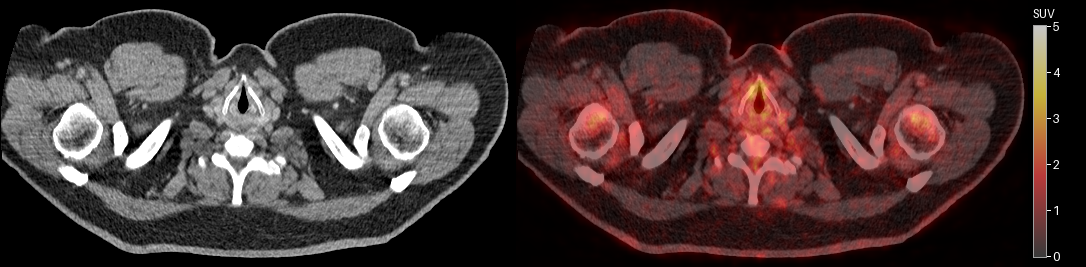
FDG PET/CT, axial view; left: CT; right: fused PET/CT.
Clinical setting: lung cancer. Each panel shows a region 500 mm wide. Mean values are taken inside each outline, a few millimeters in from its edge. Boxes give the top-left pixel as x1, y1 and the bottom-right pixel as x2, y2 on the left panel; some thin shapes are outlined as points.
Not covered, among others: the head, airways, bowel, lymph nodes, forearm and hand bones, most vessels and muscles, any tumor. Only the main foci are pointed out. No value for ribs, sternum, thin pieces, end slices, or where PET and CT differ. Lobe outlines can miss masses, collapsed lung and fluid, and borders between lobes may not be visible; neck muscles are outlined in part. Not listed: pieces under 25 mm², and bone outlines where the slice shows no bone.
The slice passes through the lower neck.
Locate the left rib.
At x1=276 y1=157 x2=284 y2=163.
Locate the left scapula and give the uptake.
At x1=355 y1=126 x2=372 y2=161 and x1=391 y1=171 x2=415 y2=191; SUVmean 1.0.
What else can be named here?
Right thyroid lobe: x1=214 y1=104 x2=221 y2=117
Right clavicle: outline 168,119 169,128 152,156 140,165 127,167 123,158 134,153; SUVmean 0.7
Left deep back muscles (part): x1=244 y1=172 x2=279 y2=203; SUVmean 1.0
Right humerus: x1=53 y1=103 x2=102 y2=159; SUVmean 1.3
Right scapula: x1=112 y1=123 x2=126 y2=160 and x1=59 y1=165 x2=87 y2=185; SUVmean 1.1
Vertebrae (parts of two levels): x1=224 y1=135 x2=253 y2=155 and outline 215,153 222,156 237,173 242,172 249,163 257,166 249,169 243,176 240,203 232,202 234,180 225,166 217,165 212,160 and x1=198 y1=158 x2=203 y2=165 and x1=251 y1=158 x2=279 y2=174; SUVmean 1.8
Left clavicle: outline 314,116 321,118 352,154 368,163 359,168 344,165 318,129; SUVmean 0.9
Left humerus: x1=378 y1=104 x2=428 y2=159; SUVmean 1.4
Left thyroid lobe: x1=259 y1=107 x2=270 y2=125
Right deep back muscles (part): x1=197 y1=169 x2=228 y2=199; SUVmean 0.8